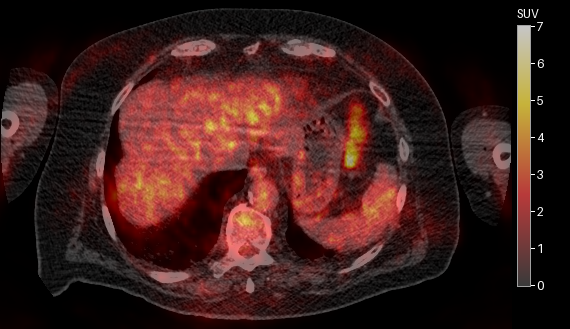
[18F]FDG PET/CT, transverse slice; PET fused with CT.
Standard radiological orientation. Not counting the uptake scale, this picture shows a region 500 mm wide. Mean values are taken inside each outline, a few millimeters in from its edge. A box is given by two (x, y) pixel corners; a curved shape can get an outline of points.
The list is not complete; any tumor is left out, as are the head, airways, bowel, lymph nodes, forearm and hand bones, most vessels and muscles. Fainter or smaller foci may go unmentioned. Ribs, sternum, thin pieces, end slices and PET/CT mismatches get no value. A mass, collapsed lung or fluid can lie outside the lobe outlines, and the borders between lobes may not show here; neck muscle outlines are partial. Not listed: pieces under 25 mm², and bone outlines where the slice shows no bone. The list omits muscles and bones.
Level of the lung bases and upper abdomen.
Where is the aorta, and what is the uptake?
At (249, 180)-(279, 210); SUVmean about 2.8.
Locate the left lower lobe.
Outline (289, 206) (291, 222) (333, 255) (317, 258) (298, 255) (286, 238).
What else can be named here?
Stomach: (292, 111)-(344, 213); SUVmean about 1.4; in or next to it: peak SUV 6.5 in this picture
Right middle lobe: (141, 71)-(154, 81)
Right ventricle: (288, 85)-(297, 93)
Spleen: (298, 162)-(396, 249); SUVmean about 2.3
Inferior vena cava: (211, 149)-(248, 170); SUVmean about 1.4
Right lower lobe: outline (115, 116) (120, 148) (120, 158) (113, 169) (116, 204) (120, 215) (132, 225) (150, 226) (167, 217) (179, 217) (209, 176) (245, 171) (242, 187) (223, 203) (216, 241) (199, 261) (188, 267) (164, 269) (138, 258) (129, 252) (115, 229) (104, 192) (104, 165); SUVmean about 0.8
Liver: (118, 80)-(297, 222); SUVmean about 2.3
A focus of increased uptake lies in the lower chest or upper abdomen, left of the midline, at (350, 150)-(357, 166); peak SUV 6.5 in this picture. There is a focus of increased uptake in the lower chest or upper abdomen, left of the midline (peak SUV 5.1 in this picture), at (353, 124)-(361, 140).